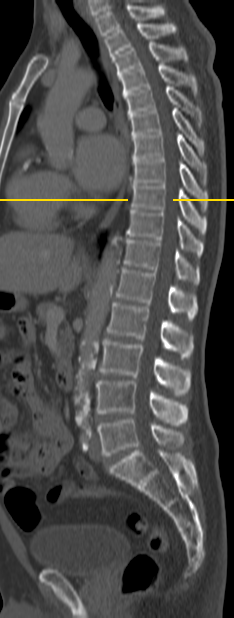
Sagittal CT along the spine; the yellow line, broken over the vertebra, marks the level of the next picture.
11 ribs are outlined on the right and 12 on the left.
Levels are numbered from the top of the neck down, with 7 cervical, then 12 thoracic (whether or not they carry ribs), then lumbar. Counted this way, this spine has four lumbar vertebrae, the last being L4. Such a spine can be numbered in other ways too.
The line crosses the T9 vertebral body.
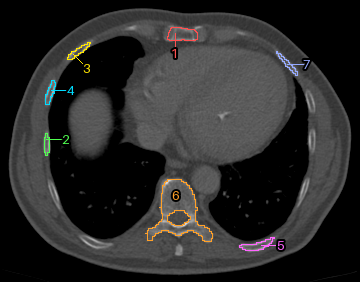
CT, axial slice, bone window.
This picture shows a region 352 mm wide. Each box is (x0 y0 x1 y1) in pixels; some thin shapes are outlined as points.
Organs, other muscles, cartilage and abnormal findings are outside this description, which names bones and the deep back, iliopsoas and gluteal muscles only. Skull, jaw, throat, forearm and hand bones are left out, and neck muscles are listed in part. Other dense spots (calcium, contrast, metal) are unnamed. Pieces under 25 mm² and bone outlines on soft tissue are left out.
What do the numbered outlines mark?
1: sternum
2: right 7th rib
3: right 5th rib
4: right 6th rib
5: left 9th rib
6: T9 vertebra
7: left 5th rib
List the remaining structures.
Part of T8: (175 244 181 255)
Left 6th rib: (305 91 314 112)
Left 7th rib: (309 130 314 152)
Left 8th rib: (296 179 308 207)
Right 8th rib: (48 182 60 210)
Right 9th rib: (81 236 112 247)
Left deep back muscles: (184 236 229 258)
Right deep back muscles: (122 236 172 256)